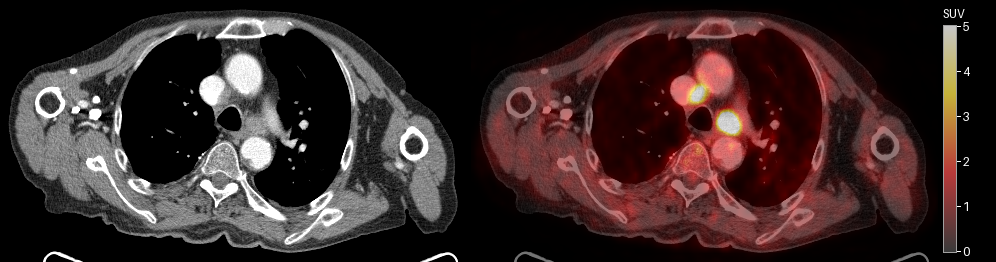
[18F]FDG PET/CT, axial view; left: CT; right: fused PET/CT.
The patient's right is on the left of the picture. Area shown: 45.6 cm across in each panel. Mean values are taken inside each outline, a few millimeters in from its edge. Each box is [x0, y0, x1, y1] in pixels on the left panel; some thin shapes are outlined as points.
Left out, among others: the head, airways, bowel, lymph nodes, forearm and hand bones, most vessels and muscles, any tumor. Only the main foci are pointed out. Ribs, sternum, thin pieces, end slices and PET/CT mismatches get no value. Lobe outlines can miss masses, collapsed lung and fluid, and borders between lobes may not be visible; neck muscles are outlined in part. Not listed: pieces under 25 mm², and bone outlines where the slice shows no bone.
Chest.
On this slice:
Lower lobe of the right lung: [120, 94, 213, 182]; mean SUV 0.5
Upper lobe of the left lung: [254, 31, 349, 207]; mean SUV 0.6
Upper lobe of the right lung: [125, 35, 219, 137]; mean SUV 0.5
Aorta: [227, 54, 261, 93] and [240, 137, 270, 168]; mean SUV 1.5
Pulmonary artery: [265, 106, 275, 124]
Left paraspinal muscles: [222, 198, 253, 221]; mean SUV 0.7
Right paraspinal muscles: [179, 189, 210, 214]; mean SUV 0.8
Left humerus: [400, 126, 427, 160]; mean SUV 0.4
Right humerus: [35, 86, 64, 117]; mean SUV 0.6
Left scapula: outline 328,205 341,211 341,216 336,221 329,225 314,225 300,238 286,242 287,237 307,229; mean SUV 0.9
Right scapula: outline 97,155 104,160 111,178 126,200 136,209 149,211 155,219 154,222 128,205 103,171 93,170 88,166 87,159
Sternum: [219, 20, 265, 38]
Vertebra: [202, 143, 241, 177] and outline 200,182 209,183 213,188 220,191 236,186 236,190 216,205 214,204 214,198 200,185; mean SUV 1.6
Right ribs: [137, 33, 175, 66] and [116, 110, 121, 132] and [116, 150, 126, 170] and [130, 179, 152, 193]
Left ribs: [336, 56, 353, 102] and [340, 141, 351, 170] and outline 242,176 245,176 249,186 282,218 267,214 249,202 240,181 and [308, 193, 330, 213]
There is a focus of increased uptake in the chest, left of the midline, next to the pulmonary artery and the aorta (peak above the display maximum of SUV 5), at [245, 109, 268, 134]. There is a focus of increased uptake in the chest, near the midline, next to the aorta (peak above the display maximum of SUV 5), at [217, 84, 236, 103].